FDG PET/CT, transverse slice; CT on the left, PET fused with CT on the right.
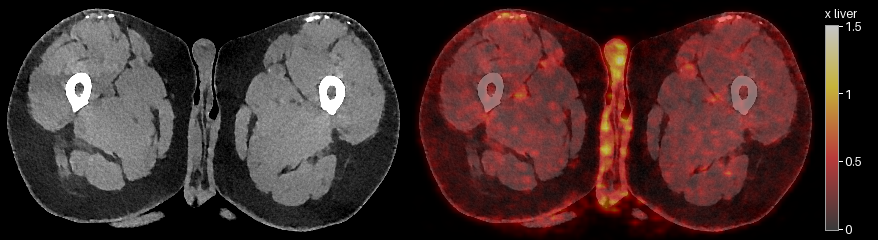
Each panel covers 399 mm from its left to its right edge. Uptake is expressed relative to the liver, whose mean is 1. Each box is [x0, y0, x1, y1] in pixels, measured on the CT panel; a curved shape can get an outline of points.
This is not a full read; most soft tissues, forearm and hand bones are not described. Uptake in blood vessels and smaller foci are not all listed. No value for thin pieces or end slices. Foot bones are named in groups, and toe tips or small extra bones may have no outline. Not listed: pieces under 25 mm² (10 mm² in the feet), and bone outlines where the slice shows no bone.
The slice passes through the thighs.
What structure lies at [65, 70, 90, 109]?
Right femur, about 0.2 x liver.
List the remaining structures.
Left femur: [319, 73, 345, 113]; about 0.2 x liver